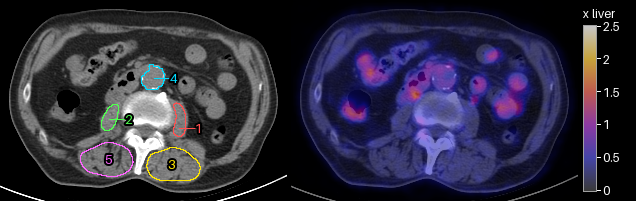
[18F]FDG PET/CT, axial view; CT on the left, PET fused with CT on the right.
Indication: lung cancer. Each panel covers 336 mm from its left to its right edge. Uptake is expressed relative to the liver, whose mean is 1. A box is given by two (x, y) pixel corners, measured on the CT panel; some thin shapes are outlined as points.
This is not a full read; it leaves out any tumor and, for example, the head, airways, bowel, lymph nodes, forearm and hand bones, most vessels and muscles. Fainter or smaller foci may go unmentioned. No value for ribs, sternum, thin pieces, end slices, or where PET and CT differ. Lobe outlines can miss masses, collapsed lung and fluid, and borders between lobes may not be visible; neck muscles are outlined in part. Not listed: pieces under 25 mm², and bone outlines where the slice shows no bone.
Abdominal level.
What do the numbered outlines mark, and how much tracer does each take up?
1: left psoas, mean uptake 0.3 times the liver's
2: right psoas, mean uptake 0.3 times the liver's
3: left deep back muscles, mean uptake 0.3 times the liver's
4: aorta, mean uptake 0.7 times the liver's
5: right deep back muscles, mean uptake 0.3 times the liver's
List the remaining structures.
Inferior vena cava: (126, 82)-(138, 92)
Vertebrae (parts of two levels): (125, 115)-(147, 123) and (124, 130)-(134, 139) and (155, 132)-(163, 146) and (128, 135)-(159, 173); mean uptake 0.5 times the liver's
Right ribs: (24, 85)-(29, 101) and (40, 131)-(45, 141)